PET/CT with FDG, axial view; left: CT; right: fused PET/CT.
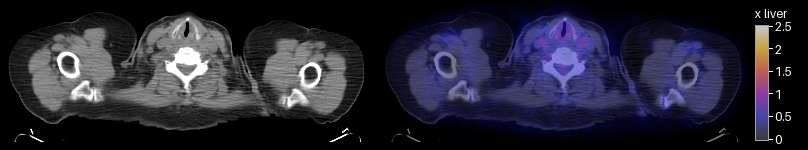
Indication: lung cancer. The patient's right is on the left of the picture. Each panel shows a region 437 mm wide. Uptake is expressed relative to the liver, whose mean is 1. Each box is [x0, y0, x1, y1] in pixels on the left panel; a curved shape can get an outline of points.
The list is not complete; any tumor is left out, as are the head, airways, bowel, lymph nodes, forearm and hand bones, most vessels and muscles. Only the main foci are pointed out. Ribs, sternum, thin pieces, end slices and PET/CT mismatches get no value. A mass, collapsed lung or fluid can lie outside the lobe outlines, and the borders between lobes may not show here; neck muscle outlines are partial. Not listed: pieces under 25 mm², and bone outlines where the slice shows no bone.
Level of the middle cervical spine.
[{"structure": "left deep back muscles (part)", "location": "[194, 81, 209, 96]"}, {"structure": "right deep back muscles (part)", "location": "[162, 81, 177, 95]"}, {"structure": "right clavicle", "location": "[94, 91, 98, 98]"}, {"structure": "left humerus", "location": "[300, 62, 320, 87]", "uptake": "mean uptake 0.1 times the liver's"}, {"structure": "right humerus", "location": "[57, 51, 78, 77]", "uptake": "mean uptake 0.2 times the liver's"}, {"structure": "left scapula", "location": "[288, 90, 305, 104]"}, {"structure": "right scapula", "location": "[73, 82, 92, 98]"}, {"structure": "cervical vertebrae (parts of two levels)", "location": "[178, 48, 194, 60] and [165, 53, 208, 81] and [184, 80, 188, 91]"}]